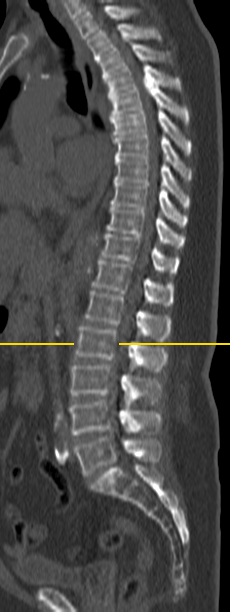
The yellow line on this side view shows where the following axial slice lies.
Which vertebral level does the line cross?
Level: L2.
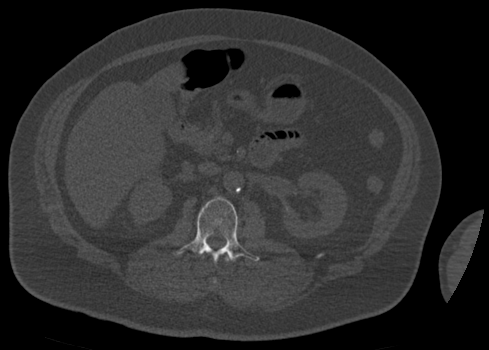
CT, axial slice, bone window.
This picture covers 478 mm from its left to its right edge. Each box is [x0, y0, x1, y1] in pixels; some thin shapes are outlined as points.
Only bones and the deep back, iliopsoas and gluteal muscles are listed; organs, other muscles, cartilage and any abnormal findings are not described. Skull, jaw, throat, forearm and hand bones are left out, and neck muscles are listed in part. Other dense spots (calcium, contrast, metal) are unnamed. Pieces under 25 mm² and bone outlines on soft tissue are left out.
Anatomy:
L2: outline 217,197 234,206 236,241 256,256 257,261 244,255 231,259 225,252 214,262 210,252 200,253 191,248 175,253 194,241 198,212 206,202
Left paraspinal muscles: [221, 256, 299, 307]
Right paraspinal muscles: [132, 257, 210, 299]
Left psoas muscle: [243, 203, 264, 245]
Right psoas muscle: [172, 202, 191, 241]